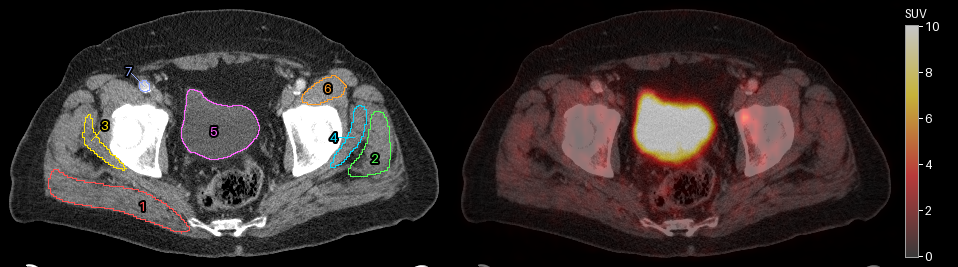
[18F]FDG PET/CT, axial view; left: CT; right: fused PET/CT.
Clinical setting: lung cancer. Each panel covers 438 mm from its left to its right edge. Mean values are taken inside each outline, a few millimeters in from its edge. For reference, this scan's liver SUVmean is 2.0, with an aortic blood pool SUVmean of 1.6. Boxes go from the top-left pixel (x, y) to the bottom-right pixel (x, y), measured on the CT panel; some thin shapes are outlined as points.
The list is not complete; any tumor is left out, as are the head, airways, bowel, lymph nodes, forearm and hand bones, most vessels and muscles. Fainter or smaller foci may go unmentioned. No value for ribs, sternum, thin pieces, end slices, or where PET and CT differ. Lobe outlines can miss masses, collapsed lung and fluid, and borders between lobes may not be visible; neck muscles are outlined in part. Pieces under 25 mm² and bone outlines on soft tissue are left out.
The slice passes through the pelvis.
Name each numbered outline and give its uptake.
1: right gluteus maximus, SUVmean about 0.8
2: left gluteus medius, SUVmean about 0.8
3: right gluteus minimus, SUVmean about 0.7
4: left gluteus minimus, SUVmean about 0.9
5: urinary bladder, peak over SUV 10, where the scale ends
6: left iliopsoas, SUVmean about 0.9
7: right external iliac or femoral artery
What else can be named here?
Left external iliac or femoral artery: (296, 78) to (306, 93)
Left external iliac or femoral vein: (281, 86) to (295, 107)
Right external iliac or femoral vein: (150, 88) to (163, 101)
Left gluteus maximus: outline (388, 172) (398, 172) (398, 184) (386, 198) (336, 208) (289, 230) (274, 231) (270, 228) (271, 220) (279, 212) (311, 192) (327, 186) (360, 182); SUVmean about 0.7
Right gluteus medius: (50, 114) to (93, 176); SUVmean about 1.0
Right iliopsoas: (100, 78) to (146, 104); SUVmean about 1.4
Left ilium and acetabulum: (282, 105) to (341, 176); SUVmean about 1.5
Right ilium and acetabulum: (111, 105) to (167, 176); SUVmean about 1.1
Sacrum: (188, 217) to (266, 236)
Left femur: (318, 126) to (327, 137)
Right femur: (113, 120) to (140, 146)